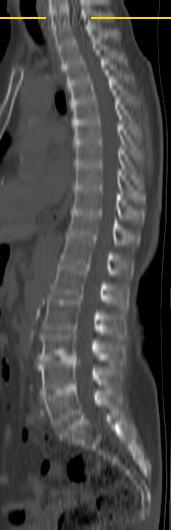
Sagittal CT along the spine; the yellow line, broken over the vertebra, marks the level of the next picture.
The line crosses the T1 vertebral body.
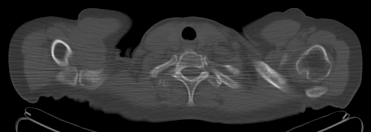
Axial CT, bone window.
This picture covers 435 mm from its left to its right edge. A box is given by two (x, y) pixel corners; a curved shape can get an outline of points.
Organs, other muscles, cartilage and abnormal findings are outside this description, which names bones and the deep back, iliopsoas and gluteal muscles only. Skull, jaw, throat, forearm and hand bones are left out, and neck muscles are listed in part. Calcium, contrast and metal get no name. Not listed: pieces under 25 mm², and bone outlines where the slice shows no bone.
T1 vertebra: outline (185, 52) (199, 54) (204, 65) (201, 68) (186, 66) (180, 70) (181, 74) (190, 79) (201, 73) (206, 72) (208, 75) (195, 86) (192, 105) (188, 104) (188, 90) (183, 82) (167, 74). The part of T2 is at (209, 75)-(219, 86). Left 1st rib: (224, 65)-(239, 74). Left 2nd rib at outline (208, 65) (237, 82) (240, 86) (233, 88) (221, 82) (210, 70). Right 1st rib: (149, 56)-(175, 76). The left clavicle is at (257, 62)-(289, 91). Right clavicle at (79, 71)-(101, 84). Left humerus at (296, 45)-(330, 81). Right humerus at (51, 38)-(71, 68). Left scapula at (306, 82)-(325, 96). The right scapula is at (59, 69)-(78, 83). Left deep back muscles at (196, 84)-(216, 104). The right deep back muscles are at (162, 83)-(184, 101).